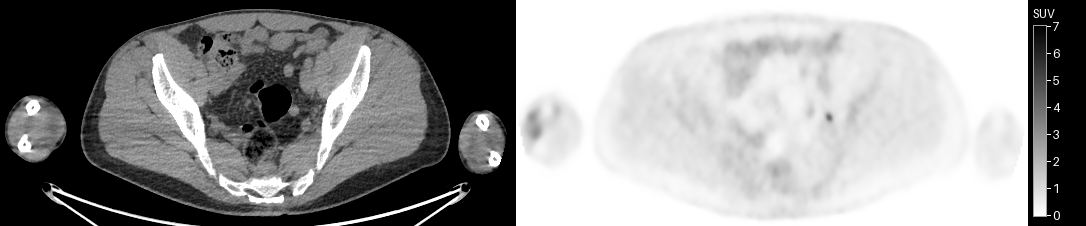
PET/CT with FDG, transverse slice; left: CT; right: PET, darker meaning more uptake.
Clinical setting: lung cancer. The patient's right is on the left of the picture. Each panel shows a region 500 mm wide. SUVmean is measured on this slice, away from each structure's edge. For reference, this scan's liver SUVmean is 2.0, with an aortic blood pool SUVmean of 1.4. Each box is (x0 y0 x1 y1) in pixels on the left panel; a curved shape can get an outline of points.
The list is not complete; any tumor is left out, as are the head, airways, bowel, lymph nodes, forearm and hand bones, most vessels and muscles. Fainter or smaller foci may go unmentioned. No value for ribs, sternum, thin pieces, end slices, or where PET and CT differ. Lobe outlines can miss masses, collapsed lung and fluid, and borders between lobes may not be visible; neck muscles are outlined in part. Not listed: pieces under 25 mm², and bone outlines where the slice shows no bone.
Pelvic level.
Anatomy and uptake:
- Left iliac artery: (304 58 311 67)
- Right iliac artery: (207 61 214 72)
- Left iliac vein: (300 68 314 93); mean SUV 1.5, below the liver
- Right iliac vein: (209 73 221 95)
- Left gluteus maximus: outline 416,117 421,120 422,131 414,147 355,171 324,193 310,193 314,182 351,145; mean SUV 0.7
- Right gluteus maximus: outline 106,124 138,133 182,153 225,196 215,198 186,181 117,156 106,144 103,135; mean SUV 0.7
- Left gluteus medius: (352 46 420 135); mean SUV 0.7
- Right gluteus medius: outline 121,57 130,61 134,90 142,105 180,144 156,133 106,123 104,106 109,72 112,64; mean SUV 0.9
- Left gluteus minimus: (358 47 387 112); mean SUV 0.7
- Right gluteus minimus: outline 138,52 144,53 148,59 151,86 173,119 174,127 159,118 140,94 135,62; mean SUV 0.9
- Left iliopsoas muscle: (311 29 364 91); mean SUV 0.6
- Right iliopsoas muscle: (151 36 206 100); mean SUV 0.6
- Left iliac bone: outline 364,45 370,52 367,87 318,169 317,153 328,98 349,76; mean SUV 1.1
- Right iliac bone: outline 156,54 161,55 170,77 198,108 213,168 211,174 157,95 152,73 152,58; mean SUV 1.1
- Sacrum: (219 175 288 202) and (292 170 313 195); mean SUV 1.2